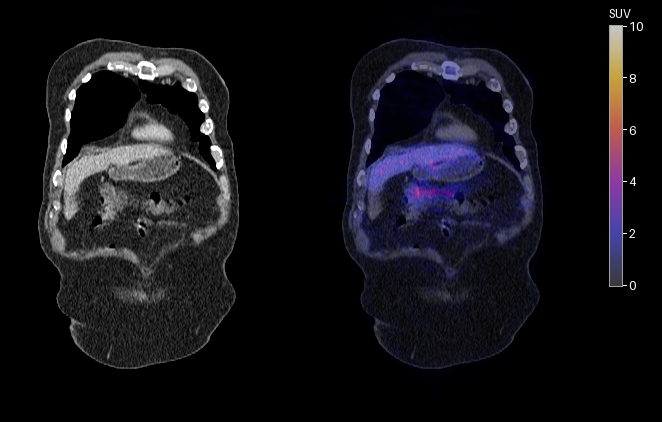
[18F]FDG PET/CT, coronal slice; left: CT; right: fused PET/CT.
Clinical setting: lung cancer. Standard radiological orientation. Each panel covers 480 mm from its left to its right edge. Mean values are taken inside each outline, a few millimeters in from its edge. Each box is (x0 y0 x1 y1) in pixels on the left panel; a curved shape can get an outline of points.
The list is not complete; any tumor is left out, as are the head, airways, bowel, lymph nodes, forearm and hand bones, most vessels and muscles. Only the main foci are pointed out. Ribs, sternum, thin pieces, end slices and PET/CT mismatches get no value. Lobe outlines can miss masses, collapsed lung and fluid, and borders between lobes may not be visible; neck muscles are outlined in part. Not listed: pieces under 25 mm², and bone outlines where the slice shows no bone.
The plane lies in the front part of the trunk.
Outlined structures:
- Liver: outline 135,144 154,144 169,153 160,153 142,160 131,160 126,166 109,164 101,172 88,175 76,190 69,195 70,202 75,203 75,211 71,217 66,218 63,206 65,205 65,174 68,167 85,156 86,158 87,156 98,156 108,150 114,150 121,146 134,146; SUVmean 2.1
- Right middle lobe: (63 96 138 162); SUVmean 0.2, well below the liver
- Left upper lobe: outline 140,83 145,83 155,88 159,86 160,88 163,86 165,88 175,88 176,86 194,96 196,108 203,114 203,119 197,130 200,135 206,137 209,143 208,153 214,163 214,168 200,153 199,146 202,139 193,140 192,131 178,113 170,112 170,109 160,102 150,102 145,92 141,91; SUVmean 0.2, well below the liver
- Right upper lobe: (77 71 139 97); SUVmean 0.3, well below the liver
- Stomach: (109 154 179 183); SUVmean 1.3, below the liver
- Right ventricle: (134 114 172 142); SUVmean 0.6, well below the liver
- Sternum: (137 62 155 80)
- Right ribs: (84 75 91 82) and (70 90 75 98) and (66 111 70 121) and (62 141 67 153) and (53 173 56 179)
- Left ribs: (191 86 195 91) and (201 99 207 112)